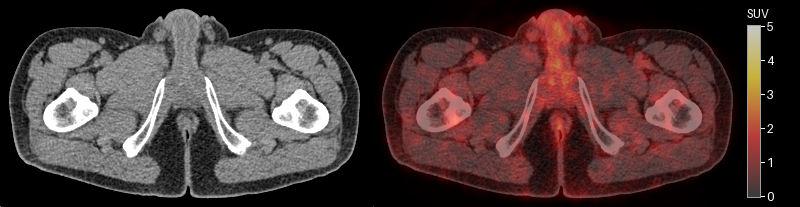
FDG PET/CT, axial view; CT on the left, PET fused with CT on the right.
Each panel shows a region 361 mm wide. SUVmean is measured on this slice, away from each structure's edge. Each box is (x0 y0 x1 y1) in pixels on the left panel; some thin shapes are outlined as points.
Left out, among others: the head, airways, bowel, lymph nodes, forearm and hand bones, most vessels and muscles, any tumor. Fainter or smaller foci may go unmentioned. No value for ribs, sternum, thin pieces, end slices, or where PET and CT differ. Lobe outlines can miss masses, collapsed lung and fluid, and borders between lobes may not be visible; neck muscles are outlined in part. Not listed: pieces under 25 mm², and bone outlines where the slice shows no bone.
The slice passes through the pelvis.
Left gluteus maximus, (217 139 335 181), SUVmean about 0.6. The right gluteus maximus is at (34 136 156 181), SUVmean about 0.7. Left iliopsoas (279 74 298 93): SUVmean about 0.9. The right iliopsoas is at (73 74 90 90). The left inferior pubic (ischiopubic) ramus and ischium are at outline 205,77 212,85 222,118 250,142 244,152 233,152 223,141 205,89, SUVmean about 0.6. Right inferior pubic (ischiopubic) ramus and ischium, outline 162,79 164,89 152,129 138,152 130,156 123,149 123,143 142,127 150,115, SUVmean about 0.6. Left femur, (273 89 328 132), SUVmean about 0.8. Right femur, (43 88 97 131), SUVmean about 1.0.